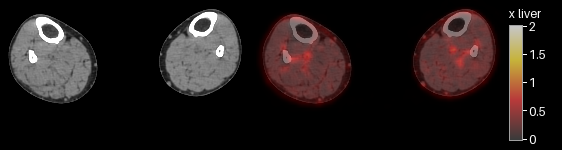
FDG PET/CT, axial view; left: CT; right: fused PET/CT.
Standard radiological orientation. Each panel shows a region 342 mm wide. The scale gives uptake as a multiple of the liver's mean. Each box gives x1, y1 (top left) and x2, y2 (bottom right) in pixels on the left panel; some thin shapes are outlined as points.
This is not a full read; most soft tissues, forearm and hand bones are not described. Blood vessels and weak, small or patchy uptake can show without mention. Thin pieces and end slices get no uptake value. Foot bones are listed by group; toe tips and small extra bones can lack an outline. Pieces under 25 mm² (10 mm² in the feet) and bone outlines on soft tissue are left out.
Lower legs.
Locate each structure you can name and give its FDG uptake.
The left fibula is at x1=216 y1=45 x2=223 y2=56. Right fibula: x1=29 y1=50 x2=36 y2=62. Left tibia x1=189 y1=12 x2=216 y2=36: mean uptake 0.1 times the liver's. The right tibia is at x1=36 y1=17 x2=63 y2=43, mean uptake 0.1 times the liver's.